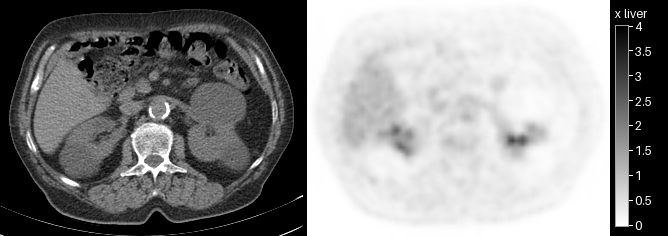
18F-FDG PET/CT, transverse slice; CT on the left, PET in inverted gray scale on the right.
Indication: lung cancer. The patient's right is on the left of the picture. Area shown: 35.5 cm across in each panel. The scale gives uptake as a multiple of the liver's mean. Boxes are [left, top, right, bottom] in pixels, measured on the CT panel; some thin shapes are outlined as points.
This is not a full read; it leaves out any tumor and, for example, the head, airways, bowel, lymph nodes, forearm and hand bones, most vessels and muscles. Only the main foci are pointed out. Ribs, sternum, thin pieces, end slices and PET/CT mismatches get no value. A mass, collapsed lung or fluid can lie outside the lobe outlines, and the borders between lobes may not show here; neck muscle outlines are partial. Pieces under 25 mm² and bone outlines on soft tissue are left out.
The slice passes through the abdomen.
[{"structure": "left kidney", "location": "[188, 119, 240, 161]", "uptake": "about 1.2 x liver"}, {"structure": "right kidney", "location": "[60, 117, 118, 171]", "uptake": "about 0.8 x liver"}, {"structure": "liver", "location": "[33, 58, 107, 153]", "uptake": "here 1.0 times the whole liver's mean"}, {"structure": "pancreas", "location": "[132, 78, 149, 92]"}, {"structure": "aorta", "location": "[149, 96, 169, 118]", "uptake": "about 0.8 x liver"}, {"structure": "IVC", "location": "[120, 100, 140, 115]"}, {"structure": "left paraspinal muscles", "location": "[160, 174, 219, 207]", "uptake": "about 0.4 x liver"}, {"structure": "right paraspinal muscles", "location": "[92, 178, 150, 210]", "uptake": "about 0.4 x liver"}, {"structure": "left psoas muscle", "location": "[175, 137, 182, 157]"}, {"structure": "right psoas muscle", "location": "[123, 142, 131, 162]"}, {"structure": "vertebra", "location": "[121, 123, 185, 177]", "uptake": "about 0.8 x liver"}, {"structure": "right ribs", "location": "[31, 79, 37, 90] and [27, 133, 35, 151] and [62, 178, 78, 186]"}, {"structure": "left ribs", "location": "[273, 104, 277, 121] and [251, 158, 261, 168]"}]
Increased uptake in or close to the left kidney lies at [201, 136, 219, 144]; up to 3.0 x liver. On PET there is increased uptake at [86, 127, 91, 133] and [91, 143, 97, 149], in or next to the right kidney (brightest of these: up to 2.4 x liver).